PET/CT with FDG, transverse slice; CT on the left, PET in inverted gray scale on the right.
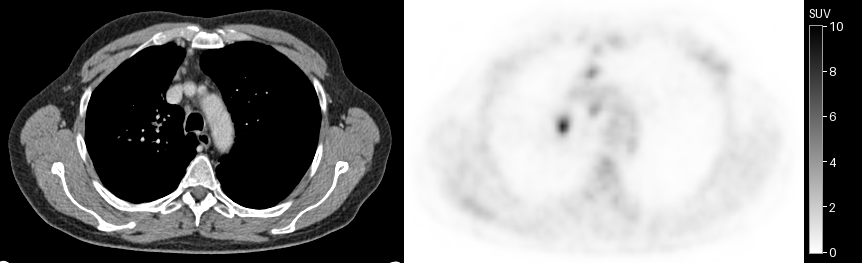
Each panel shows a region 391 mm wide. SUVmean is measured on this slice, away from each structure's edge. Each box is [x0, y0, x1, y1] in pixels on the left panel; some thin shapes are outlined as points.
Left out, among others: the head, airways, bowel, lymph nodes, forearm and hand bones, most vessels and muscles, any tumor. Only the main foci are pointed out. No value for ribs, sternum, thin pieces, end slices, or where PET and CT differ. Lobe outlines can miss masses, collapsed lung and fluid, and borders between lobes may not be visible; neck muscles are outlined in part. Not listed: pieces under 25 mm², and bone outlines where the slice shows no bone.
The slice passes through the chest.
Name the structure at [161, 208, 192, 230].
Right deep back muscles, SUVmean about 0.9.
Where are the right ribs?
At [132, 40, 153, 54] and [81, 91, 90, 114] and [78, 135, 84, 160] and outline 182,182 182,193 157,211 122,210 108,202 95,185 100,184 119,200 141,204 172,194.
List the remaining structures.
Sternum: [193, 30, 221, 48]
Aorta: [204, 100, 232, 148]; SUVmean about 1.6
Right scapula: outline 56,162 62,164 67,189 76,202 108,223 134,224 114,230 100,229 98,220 67,195 60,177 51,169
Right upper lobe: [85, 44, 197, 202]; SUVmean about 0.4
Left ribs: [315, 80, 324, 111] and [310, 146, 321, 176] and outline 216,185 228,199 243,208 260,211 281,204 289,205 275,216 242,216 215,196
Vertebrae (parts of two levels): [184, 155, 215, 188] and [182, 192, 194, 203] and [202, 194, 215, 205] and [162, 201, 180, 213] and [190, 204, 209, 223] and [215, 204, 232, 217]; SUVmean about 2.4
Left deep back muscles: [202, 211, 235, 231]; SUVmean about 1.0
Right lower lobe: [90, 149, 171, 190]; SUVmean about 0.2
Left lower lobe: outline 218,174 226,178 235,194 241,197 264,194 274,203 256,208 236,202 224,190
Left upper lobe: [201, 43, 320, 202]; SUVmean about 0.3
Left scapula: outline 339,161 347,163 347,169 338,175 333,189 326,198 302,213 296,220 293,230 274,232 273,229 287,226 299,213 317,203 327,193 333,183 335,167
Focal uptake in the right lung field, in or next to the right upper lobe, at [152, 116, 165, 134]: peak SUV 8.6 in this picture. There is a focus of increased uptake in the chest, near the midline (peak SUV 3.6 in this picture), at [187, 105, 193, 112].